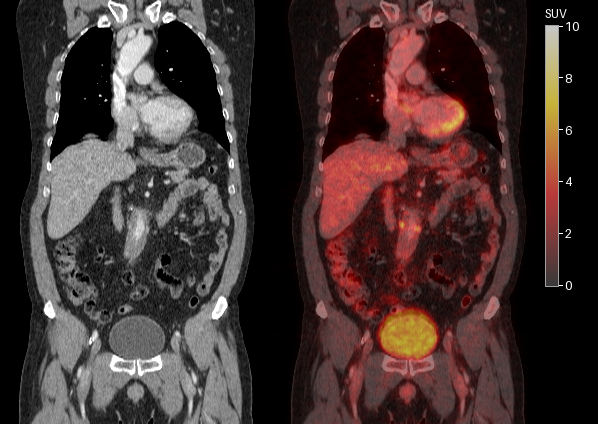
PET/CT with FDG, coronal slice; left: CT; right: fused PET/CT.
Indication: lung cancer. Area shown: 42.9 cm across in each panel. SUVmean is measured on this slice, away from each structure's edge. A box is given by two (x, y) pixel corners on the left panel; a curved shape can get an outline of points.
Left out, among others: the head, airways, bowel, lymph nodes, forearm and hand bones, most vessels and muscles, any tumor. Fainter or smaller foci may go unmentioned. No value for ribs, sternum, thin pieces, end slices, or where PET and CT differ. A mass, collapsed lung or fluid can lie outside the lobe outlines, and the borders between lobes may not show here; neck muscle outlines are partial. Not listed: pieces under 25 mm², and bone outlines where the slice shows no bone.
The plane lies in the middle of the trunk.
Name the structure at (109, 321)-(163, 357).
Urinary bladder, peak SUV 7.8 in this picture.
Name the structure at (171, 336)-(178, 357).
Left external iliac or femoral vein.
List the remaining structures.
Pulmonary artery: (132, 64)-(152, 83); SUVmean about 2.1
Liver: (47, 135)-(135, 237); SUVmean about 3.1
Right clavicle: (108, 0)-(125, 22); SUVmean about 1.9
Portal and splenic vein: (164, 180)-(169, 183) and (89, 178)-(94, 181)
Left ribs: (162, 13)-(175, 22) and (184, 23)-(191, 27) and (197, 32)-(204, 38) and (208, 47)-(213, 53) and (213, 64)-(218, 72) and (217, 86)-(222, 95) and (223, 109)-(227, 119) and (226, 131)-(231, 142) and (229, 159)-(232, 168) and (228, 184)-(234, 192)
Right lower lobe: (51, 116)-(112, 158); SUVmean about 0.6
Left lower lobe: (198, 116)-(227, 151); SUVmean about 0.3
Left atrium: (136, 98)-(158, 125); SUVmean about 2.8
Myocardium: outline (162, 94) (177, 94) (189, 103) (193, 111) (191, 125) (181, 136) (174, 140) (159, 140) (150, 134) (150, 128) (160, 133) (170, 133) (179, 128) (184, 121) (184, 111) (180, 105) (170, 98) (159, 98); SUVmean about 3.8
Right external iliac or femoral vein: (91, 338)-(100, 359)
Left ventricle: (150, 99)-(183, 132); SUVmean about 3.4
Right pubic bone: (110, 355)-(135, 374); SUVmean about 2.0
Pancreas: (169, 171)-(187, 183); SUVmean about 2.4
Right atrium: (110, 96)-(138, 130); SUVmean about 2.5
Aorta: (117, 36)-(150, 76) and (126, 208)-(147, 256); SUVmean about 2.5 outside the foci
Stomach: (145, 143)-(205, 170); SUVmean about 2.1
Right ilium: (44, 300)-(55, 318)
Left external iliac or femoral artery: (175, 330)-(179, 339)
Left pubic bone: (137, 355)-(161, 374); SUVmean about 1.9
Left clavicle: (146, 0)-(160, 22); SUVmean about 1.7
Right iliopsoas: (56, 311)-(86, 369); SUVmean about 1.0
Right upper lobe: (61, 28)-(111, 85); SUVmean about 0.6
Left upper lobe: (155, 23)-(222, 119); SUVmean about 0.6
Right middle lobe: (58, 83)-(110, 121); SUVmean about 0.6
Left ilium: (212, 296)-(226, 318); SUVmean about 1.8
Right ribs: (98, 15)-(109, 25) and (81, 28)-(85, 35) and (68, 41)-(73, 48) and (61, 54)-(66, 61) and (56, 71)-(61, 80) and (56, 92)-(59, 102) and (54, 113)-(57, 123) and (48, 137)-(52, 145) and (47, 163)-(50, 170) and (43, 186)-(46, 194)
Inferior vena cava: (115, 126)-(132, 155) and (113, 201)-(122, 230); SUVmean about 1.7
Right external iliac or femoral artery: (89, 330)-(97, 342)
Left iliopsoas: (184, 300)-(214, 369); SUVmean about 1.0
On PET there is increased uptake at (107, 310)-(164, 359), in or next to the urinary bladder (peak SUV 7.8 in this picture).
There is a focus of increased uptake at the edge of the aorta (peak SUV 6.3 in this picture), at (127, 221)-(131, 228). There is a focus of increased uptake in the aorta (peak SUV 5.6 in this picture), at (143, 227)-(146, 230).